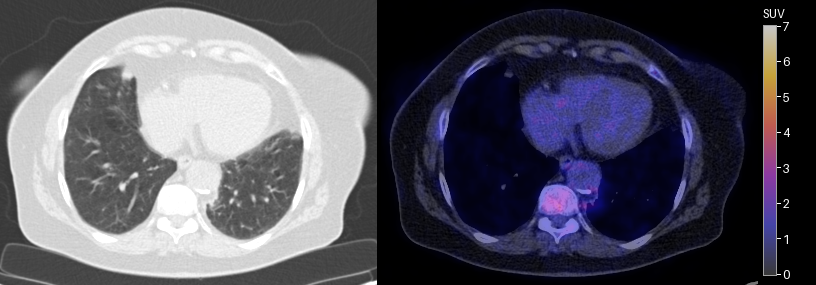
[18F]FDG PET/CT, transverse slice (lung window); left: CT; right: fused PET/CT.
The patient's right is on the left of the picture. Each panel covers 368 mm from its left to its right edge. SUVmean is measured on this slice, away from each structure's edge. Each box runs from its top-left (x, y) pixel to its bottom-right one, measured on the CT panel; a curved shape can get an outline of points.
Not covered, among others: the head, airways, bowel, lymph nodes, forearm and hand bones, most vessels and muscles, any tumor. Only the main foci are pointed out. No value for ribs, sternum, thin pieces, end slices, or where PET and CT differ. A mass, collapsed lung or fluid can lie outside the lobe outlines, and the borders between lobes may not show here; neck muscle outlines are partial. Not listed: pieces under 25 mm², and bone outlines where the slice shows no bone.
The slice passes through the chest.
Left lower lobe (205, 130) to (303, 239): SUVmean about 0.4. Right lower lobe (64, 109) to (177, 234): SUVmean about 0.3. The right middle lobe is at (68, 67) to (141, 129), SUVmean about 0.3. The myocardium is at outline (247, 83) (258, 84) (271, 96) (271, 122) (263, 137) (246, 151) (232, 155) (216, 154) (205, 145) (199, 120) (222, 93), SUVmean about 0.8. Right atrium (139, 90) to (192, 149): SUVmean about 1.3. Left ventricle, (208, 90) to (266, 145), SUVmean about 1.2. The right ventricle is at (173, 73) to (247, 122), SUVmean about 1.3. Aorta (185, 160) to (220, 192): SUVmean about 1.4. Inferior vena cava: (151, 141) to (180, 152). Left deep back muscles (181, 235) to (230, 254): SUVmean about 0.7. Right deep back muscles (125, 232) to (170, 251): SUVmean about 0.5. The vertebrae (parts of two levels) are at (158, 186) to (195, 214) and (159, 218) to (169, 225) and (184, 218) to (195, 226) and (158, 223) to (197, 242). Right ribs at (85, 58) to (107, 75) and (59, 109) to (67, 137) and (58, 172) to (69, 205) and (91, 232) to (114, 242). The left ribs are at (267, 66) to (284, 82) and (301, 115) to (311, 148) and (293, 180) to (304, 208) and (197, 214) to (209, 231) and (242, 233) to (271, 248).